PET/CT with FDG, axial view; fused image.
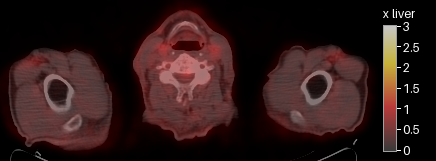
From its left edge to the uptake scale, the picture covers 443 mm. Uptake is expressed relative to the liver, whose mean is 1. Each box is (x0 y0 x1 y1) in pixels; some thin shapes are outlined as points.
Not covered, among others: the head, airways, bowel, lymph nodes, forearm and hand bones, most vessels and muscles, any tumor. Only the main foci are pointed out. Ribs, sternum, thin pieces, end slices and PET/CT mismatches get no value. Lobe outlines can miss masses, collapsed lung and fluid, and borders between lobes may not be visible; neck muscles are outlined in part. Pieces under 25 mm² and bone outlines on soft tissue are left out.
The slice passes through the middle of the neck.
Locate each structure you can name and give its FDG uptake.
On this slice:
- Left humerus: (302 70 332 104); about 0.1 x liver
- Right humerus: (43 74 73 112); about 0.2 x liver
- Right scapula: (65 116 79 129)
- Cervical vertebra: (157 54 212 101); about 0.7 x liver